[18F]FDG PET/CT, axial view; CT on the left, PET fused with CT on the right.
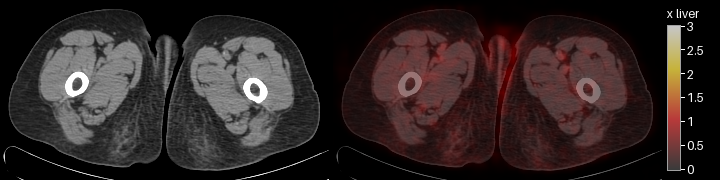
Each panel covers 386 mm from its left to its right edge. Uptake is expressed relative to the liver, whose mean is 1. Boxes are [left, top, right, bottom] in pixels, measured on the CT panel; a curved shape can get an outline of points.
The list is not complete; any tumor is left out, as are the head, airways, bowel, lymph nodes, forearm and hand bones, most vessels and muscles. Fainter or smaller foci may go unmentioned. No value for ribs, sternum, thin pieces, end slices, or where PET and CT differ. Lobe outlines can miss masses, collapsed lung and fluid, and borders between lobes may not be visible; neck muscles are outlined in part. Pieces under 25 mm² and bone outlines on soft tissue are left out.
Level of the upper thighs, below the pelvic bones.
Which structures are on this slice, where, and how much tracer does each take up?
Left gluteus maximus [247, 114, 271, 142]: mean uptake 0.2 times the liver's. Right gluteus maximus, [58, 109, 87, 140], mean uptake 0.3 times the liver's. Left femur, [243, 78, 267, 102], mean uptake 0.3 times the liver's. Right femur, [65, 72, 88, 96], mean uptake 0.3 times the liver's.